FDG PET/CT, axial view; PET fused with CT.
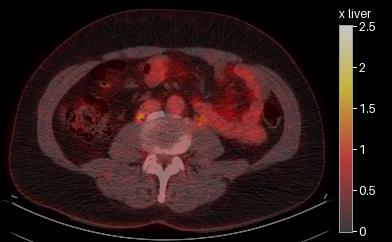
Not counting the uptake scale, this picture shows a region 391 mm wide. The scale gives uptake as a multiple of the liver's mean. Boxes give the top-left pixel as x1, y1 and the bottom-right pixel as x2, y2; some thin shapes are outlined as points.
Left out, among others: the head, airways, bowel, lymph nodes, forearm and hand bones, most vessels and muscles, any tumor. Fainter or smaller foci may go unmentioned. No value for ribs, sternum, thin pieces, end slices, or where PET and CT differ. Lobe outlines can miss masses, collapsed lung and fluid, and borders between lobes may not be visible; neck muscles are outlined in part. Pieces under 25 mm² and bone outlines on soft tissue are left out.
Abdomen.
The aorta is at x1=166 y1=95 x2=184 y2=112, about 0.7 x liver. The IVC is at x1=139 y1=99 x2=159 y2=115, about 0.7 x liver. Left paraspinal muscles x1=169 y1=171 x2=222 y2=210: about 0.2 x liver. Right paraspinal muscles x1=100 y1=170 x2=156 y2=206: about 0.2 x liver. Left psoas muscle, x1=193 y1=125 x2=220 y2=161, about 0.2 x liver. Right psoas muscle x1=110 y1=123 x2=139 y2=160: about 0.3 x liver. The vertebrae (parts of two levels) are at x1=147 y1=112 x2=162 y2=120 and x1=163 y1=141 x2=189 y2=154 and x1=142 y1=155 x2=155 y2=170 and x1=173 y1=157 x2=183 y2=169 and outline 153,163 160,166 163,172 172,164 178,170 166,180 164,197 161,202 158,200 159,177 147,171.